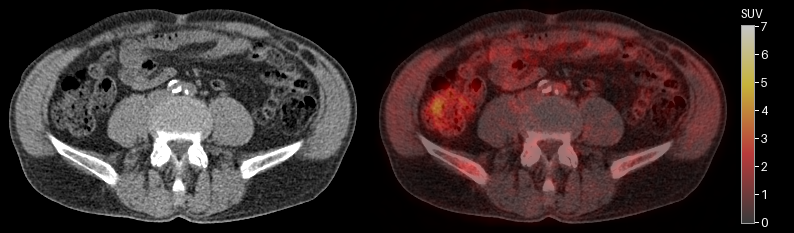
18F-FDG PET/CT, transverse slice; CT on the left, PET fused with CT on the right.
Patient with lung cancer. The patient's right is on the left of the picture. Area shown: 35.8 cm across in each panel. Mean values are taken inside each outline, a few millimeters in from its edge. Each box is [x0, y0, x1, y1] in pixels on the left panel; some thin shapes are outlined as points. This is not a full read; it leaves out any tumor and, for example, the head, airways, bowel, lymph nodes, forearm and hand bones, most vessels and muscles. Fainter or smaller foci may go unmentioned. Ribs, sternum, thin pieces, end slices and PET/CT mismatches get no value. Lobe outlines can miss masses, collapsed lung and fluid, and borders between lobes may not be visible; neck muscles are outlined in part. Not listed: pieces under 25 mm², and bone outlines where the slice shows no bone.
Lower abdomen, at the iliac crests.
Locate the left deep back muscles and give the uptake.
At [188, 167, 242, 212]; SUVmean about 0.6.
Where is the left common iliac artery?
At [185, 84, 196, 95].
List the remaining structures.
Right common iliac artery: [168, 79, 184, 92]
Vertebrae (parts of two levels): [151, 132, 207, 166] and [157, 155, 169, 165] and [190, 155, 199, 165] and [173, 181, 182, 189]
Right ilium: outline 48,133 71,149 109,164 118,175 115,185 60,154 49,140; SUVmean about 1.6
Right psoas: [110, 96, 149, 143]; SUVmean about 0.7
Left ilium: outline 297,141 302,141 301,145 289,157 259,169 250,177 243,178 240,174 240,164 246,159 266,155; SUVmean about 1.2
Right gluteus medius: [66, 161, 88, 174]
Left psoas: [211, 98, 250, 143]; SUVmean about 0.6
Right deep back muscles: [120, 167, 172, 212]; SUVmean about 0.5